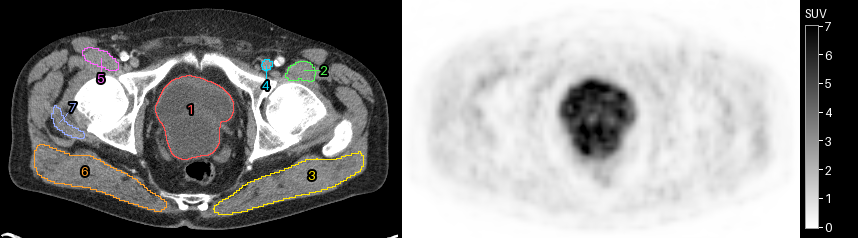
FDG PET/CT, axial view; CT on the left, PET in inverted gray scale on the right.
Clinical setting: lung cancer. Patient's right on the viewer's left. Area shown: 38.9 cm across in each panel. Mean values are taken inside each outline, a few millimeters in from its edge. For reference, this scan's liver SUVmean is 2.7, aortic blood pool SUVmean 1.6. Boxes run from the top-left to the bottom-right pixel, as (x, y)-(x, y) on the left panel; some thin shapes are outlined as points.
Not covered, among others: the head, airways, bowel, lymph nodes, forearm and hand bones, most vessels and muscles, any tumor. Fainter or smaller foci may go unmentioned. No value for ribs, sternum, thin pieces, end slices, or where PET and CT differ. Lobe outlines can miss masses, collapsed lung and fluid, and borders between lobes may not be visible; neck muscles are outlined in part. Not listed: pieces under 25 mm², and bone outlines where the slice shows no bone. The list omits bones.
The slice passes through the pelvis.
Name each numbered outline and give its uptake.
1: bladder, peak above the display maximum of SUV 7
2: left iliopsoas muscle, mean SUV 1.0
3: left gluteus maximus, mean SUV 0.8
4: left femoral vein
5: right iliopsoas muscle, mean SUV 1.0
6: right gluteus maximus, mean SUV 0.8
7: right gluteus minimus
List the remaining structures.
Left femoral artery: (274, 56)-(284, 66)
Right external iliac or femoral artery: (119, 51)-(127, 60)
Right external iliac or femoral vein: (128, 56)-(138, 66)
Right gluteus medius: (28, 88)-(60, 143); mean SUV 1.1